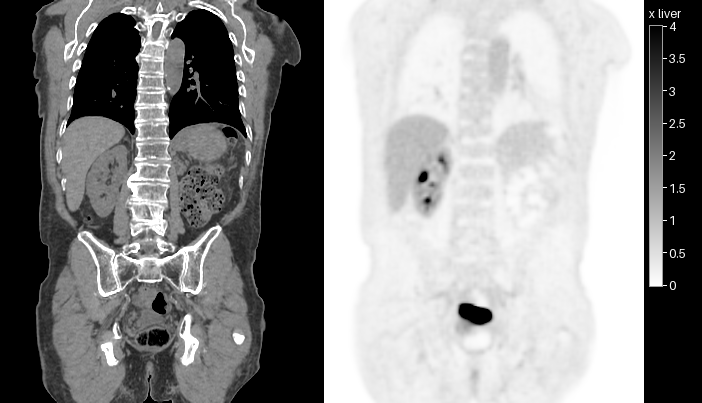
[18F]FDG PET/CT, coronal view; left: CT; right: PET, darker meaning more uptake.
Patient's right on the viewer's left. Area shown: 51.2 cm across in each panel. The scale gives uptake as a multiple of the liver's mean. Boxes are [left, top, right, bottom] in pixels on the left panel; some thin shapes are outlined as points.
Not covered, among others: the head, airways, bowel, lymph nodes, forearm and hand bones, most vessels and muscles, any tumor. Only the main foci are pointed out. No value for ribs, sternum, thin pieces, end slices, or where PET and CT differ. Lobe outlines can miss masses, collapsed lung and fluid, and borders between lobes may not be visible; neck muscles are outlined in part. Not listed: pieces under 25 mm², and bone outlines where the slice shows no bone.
The plane lies in the back part of the trunk.
On this slice:
- Right kidney: [86, 145, 126, 217]; mean uptake 1.6 times the liver's
- Liver: [62, 117, 123, 211]; here 1.0 times the whole liver's mean
- Left lower lobe: [169, 23, 245, 138]; mean uptake 0.2 times the liver's
- Right lower lobe: [68, 31, 139, 134]; mean uptake 0.2 times the liver's
- Left upper lobe: outline 196,10 204,10 211,13 223,26 233,51 235,83 232,75 213,51 210,50 203,38 194,33 186,22 181,22 185,20 189,13; mean uptake 0.1 times the liver's
- Right upper lobe: [87, 15, 134, 49]; mean uptake 0.1 times the liver's
- Spleen: [184, 125, 226, 162]; mean uptake 0.7 times the liver's
- Stomach: [174, 132, 187, 151]
- Aorta: [165, 38, 184, 96]; mean uptake 0.9 times the liver's
- Left deep back muscles: [163, 0, 180, 12]; mean uptake 0.5 times the liver's
- Right deep back muscles: [137, 0, 157, 12]; mean uptake 0.5 times the liver's
- Left gluteus maximus: [176, 271, 246, 402]; mean uptake 0.3 times the liver's
- Right gluteus maximus: [53, 268, 122, 402]; mean uptake 0.3 times the liver's
- Left gluteus medius: [205, 234, 231, 307]; mean uptake 0.2 times the liver's
- Right gluteus medius: [69, 239, 95, 301]; mean uptake 0.2 times the liver's
- Left psoas: [169, 169, 181, 233]; mean uptake 0.2 times the liver's
- Right psoas: [114, 167, 132, 239]; mean uptake 0.2 times the liver's
- Left ilium: [181, 224, 220, 294]; mean uptake 0.3 times the liver's
- Left hip bone: [180, 315, 198, 364]; mean uptake 0.4 times the liver's
- Right ilium: [78, 232, 119, 296]; mean uptake 0.4 times the liver's
- Right hip bone: outline 115,324 120,338 113,338 111,346 113,357 118,361 116,364 109,364 101,346 112,339
- Sacrum: [114, 248, 186, 291]; mean uptake 0.4 times the liver's
- Left femur: [234, 333, 244, 345]
- Left scapula: outline 225,0 236,0 233,3 233,12 245,26 245,46 251,48 254,53 251,63 246,61 242,52 243,26 234,17 230,4; mean uptake 0.3 times the liver's
- Right scapula: outline 89,0 92,0 90,5 77,22 77,46 73,51 73,55 65,59 66,44 74,39 75,23 80,13 88,5; mean uptake 0.4 times the liver's
- Vertebrae (parts of 15 levels): [157, 3, 162, 12] and [139, 7, 176, 24] and [145, 22, 152, 40] and [157, 23, 167, 41] and [141, 41, 163, 58] and [140, 59, 162, 74] and [138, 75, 163, 88] and [139, 91, 164, 105] and [136, 107, 164, 121] and [138, 123, 167, 140] and [137, 142, 168, 159] and [138, 163, 168, 181] and [131, 183, 167, 201] and [132, 202, 164, 223] and [131, 221, 162, 235] and [157, 239, 174, 251] and [122, 243, 139, 254]; mean uptake 0.5 times the liver's
- Right ribs: [121, 7, 135, 14] and [86, 23, 97, 36] and [136, 23, 144, 30] and [141, 37, 144, 44] and [78, 42, 85, 55] and [73, 60, 80, 71] and [70, 76, 75, 88] and [67, 97, 72, 109] and [60, 120, 66, 135] and [56, 149, 61, 162] and [62, 179, 65, 190]
- Left ribs: outline 195,0 202,1 203,3 215,7 222,13 226,21 215,12 200,8 199,6 190,5 189,3 and [175, 13, 184, 20] and [167, 28, 171, 34] and [228, 32, 236, 44] and [234, 54, 240, 65] and [237, 72, 244, 81] and [239, 85, 245, 96] and [240, 103, 245, 116] and [246, 126, 251, 140] and [246, 151, 249, 163] and [239, 176, 242, 187]
Increased uptake in or close to the right kidney lies at [93, 170, 103, 182], [99, 196, 107, 204] and [115, 155, 121, 165]; brightest of these: peak over 4 x liver, where the scale ends.
Further areas of uptake in the abdomen or pelvis: [134, 303, 168, 324]; peak over 4 x liver, where the scale ends.